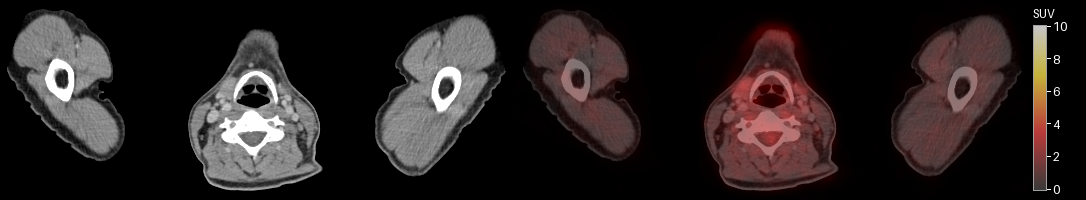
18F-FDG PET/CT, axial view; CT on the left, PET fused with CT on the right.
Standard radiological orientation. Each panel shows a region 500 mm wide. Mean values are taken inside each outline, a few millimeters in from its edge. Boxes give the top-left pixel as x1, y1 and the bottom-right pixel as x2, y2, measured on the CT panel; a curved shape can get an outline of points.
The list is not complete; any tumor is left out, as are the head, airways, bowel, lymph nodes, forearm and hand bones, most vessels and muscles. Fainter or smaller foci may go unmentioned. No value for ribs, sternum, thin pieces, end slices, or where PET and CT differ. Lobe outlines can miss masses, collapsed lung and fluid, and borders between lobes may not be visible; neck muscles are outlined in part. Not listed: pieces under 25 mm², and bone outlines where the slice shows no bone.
Middle of the neck.
[{"structure": "left humerus", "location": "x1=432 y1=65 x2=460 y2=112", "uptake": "SUVmean 0.7"}, {"structure": "right humerus", "location": "x1=45 y1=58 x2=73 y2=101", "uptake": "SUVmean 0.7"}, {"structure": "cervical vertebra", "location": "x1=220 y1=111 x2=283 y2=155", "uptake": "SUVmean 2.1"}]